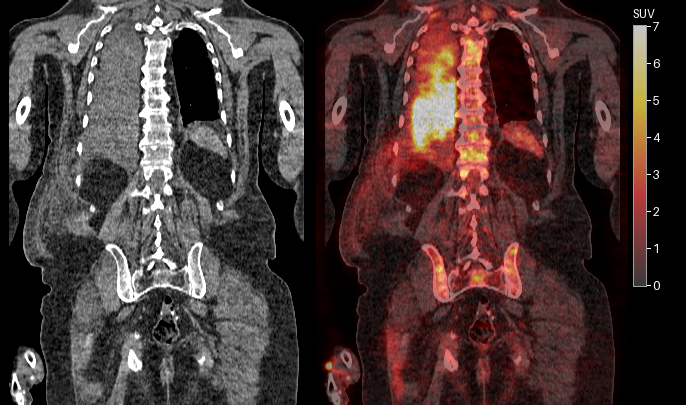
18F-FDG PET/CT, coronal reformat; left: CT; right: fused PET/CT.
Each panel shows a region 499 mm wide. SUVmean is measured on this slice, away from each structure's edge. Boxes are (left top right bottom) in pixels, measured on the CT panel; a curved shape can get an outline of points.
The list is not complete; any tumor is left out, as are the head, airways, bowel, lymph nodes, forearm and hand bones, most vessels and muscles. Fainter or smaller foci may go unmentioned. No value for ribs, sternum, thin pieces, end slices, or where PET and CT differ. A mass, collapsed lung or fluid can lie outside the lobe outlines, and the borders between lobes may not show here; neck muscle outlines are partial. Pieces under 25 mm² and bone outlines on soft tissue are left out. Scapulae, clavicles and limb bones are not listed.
The plane lies in the back part of the trunk.
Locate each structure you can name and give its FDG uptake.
| Structure | Location | Uptake |
|---|---|---|
| left lower lobe | (172 43 218 125) | SUVmean 0.6 |
| left upper lobe | (174 28 206 57) | SUVmean 0.5 |
| spleen | (190 126 227 156) | SUVmean 2.5 |
| left deep back muscles | (163 191 199 254) and (160 2 179 21) | SUVmean 1.2 |
| right deep back muscles | (121 204 153 258) and (134 2 154 21) | SUVmean 1.1 |
| left gluteus maximus | (212 266 266 404) | SUVmean 0.6 |
| right gluteus maximus | (73 283 97 335) and (83 386 96 402) and (77 356 81 365) | SUVmean 0.8 |
| left gluteus medius | (202 247 221 291) | SUVmean 0.8 |
| right gluteus medius | (92 249 116 310) | SUVmean 0.7 |
| left hip bone | (188 242 205 297) and (198 356 204 365) | SUVmean 2.7 |
| right hip bone | (105 244 132 301) and (127 349 141 370) and (133 332 137 338) | SUVmean 2.7 |
| sacrum | (131 259 191 299) and (147 261 153 269) | SUVmean 2.1 |
| vertebrae (parts of 16 levels) | (155 6 158 12) and (151 17 162 25) and (160 22 174 33) and (143 24 153 33) and (146 41 165 57) and (143 56 164 70) and (142 69 164 81) and (143 84 167 96) and (143 97 168 111) and (141 112 170 126) and (140 129 172 143) and (140 146 172 162) and (143 165 171 179) and (166 184 171 194) and (132 186 148 198) and (147 193 163 211) and (142 208 146 213) and (154 216 160 228) and (154 232 160 245) and (141 247 163 261) | SUVmean 2.9 away from the foci |
| right ribs | (135 24 142 29) and (100 26 109 36) and (144 37 146 44) and (96 43 101 50) and (91 58 95 66) and (88 73 92 83) and (87 92 91 104) and (83 116 86 126) and (77 142 81 155) and (76 174 79 185) and (90 204 93 211) | - |
| left ribs | outline 182,21 185,24 186,22 188,24 196,24 203,30 205,35 201,31 197,31 192,27 186,27 185,25 184,27 182,25 178,29 175,29 176,24 179,24 and (167 37 170 46) and (207 43 213 51) and (213 58 217 66) and (216 73 220 83) and (218 90 221 102) and (221 111 225 123) and (227 135 231 145) and (232 172 234 181) and (218 202 222 209) | - |
An area of increased uptake lies in the chest, right of the midline, covering (94 47 141 151); peak above SUV 7, the top of the scale. Focal uptake at the level of the pelvis, 24 cm right of the midline, at (9 362 15 368): peak above SUV 7, the top of the scale. Focal uptake in the spine, at (144 171 151 175): peak SUV 6.1 in this picture. A focus of increased uptake lies in the spine, at (145 148 169 160); peak SUV 5.8 in this picture.